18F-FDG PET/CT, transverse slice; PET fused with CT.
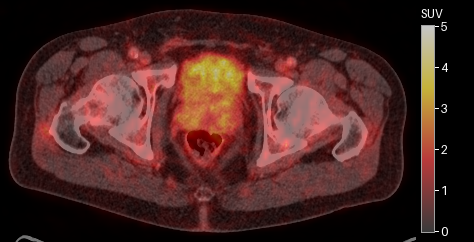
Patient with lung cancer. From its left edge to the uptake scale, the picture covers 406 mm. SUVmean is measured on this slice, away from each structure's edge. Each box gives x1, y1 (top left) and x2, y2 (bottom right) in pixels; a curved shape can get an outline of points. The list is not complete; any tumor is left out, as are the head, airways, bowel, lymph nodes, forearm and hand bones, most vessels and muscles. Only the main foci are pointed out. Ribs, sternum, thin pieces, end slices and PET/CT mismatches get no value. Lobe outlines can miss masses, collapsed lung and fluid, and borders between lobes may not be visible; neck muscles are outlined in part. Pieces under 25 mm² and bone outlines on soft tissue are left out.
Pelvic level.
Outlined structures:
- Urinary bladder: x1=179 y1=53 x2=242 y2=100; peak SUV 4.4 in this picture
- Left femoral artery: x1=286 y1=57 x2=296 y2=67
- Right femoral artery: x1=128 y1=48 x2=138 y2=57
- Left external iliac or femoral vein: x1=274 y1=58 x2=285 y2=71
- Right femoral vein: x1=139 y1=52 x2=150 y2=63
- Left gluteus maximus: x1=225 y1=154 x2=375 y2=210; SUVmean about 0.6
- Right gluteus maximus: x1=40 y1=151 x2=182 y2=205; SUVmean about 0.6
- Left iliopsoas: x1=302 y1=60 x2=335 y2=85; SUVmean about 0.7
- Right iliopsoas: x1=91 y1=51 x2=124 y2=68; SUVmean about 0.7
- Left hip bone around the acetabulum: outline 248,72 291,81 285,93 271,98 271,122 276,123 275,117 279,128 305,141 304,147 262,167 257,165 265,133 262,100 249,90; SUVmean about 1.2
- Right acetabulum, superior pubic ramus and ischium: outline 172,64 176,64 175,82 156,94 148,134 151,159 143,159 115,139 109,129 127,123 145,111 145,88 132,77 132,72 159,71 170,68; SUVmean about 1.2
- Coccyx or lowest sacrum: x1=199 y1=188 x2=207 y2=199
- Left femur: x1=274 y1=85 x2=367 y2=160; SUVmean about 0.7
- Right femur: x1=49 y1=74 x2=142 y2=153; SUVmean about 0.8